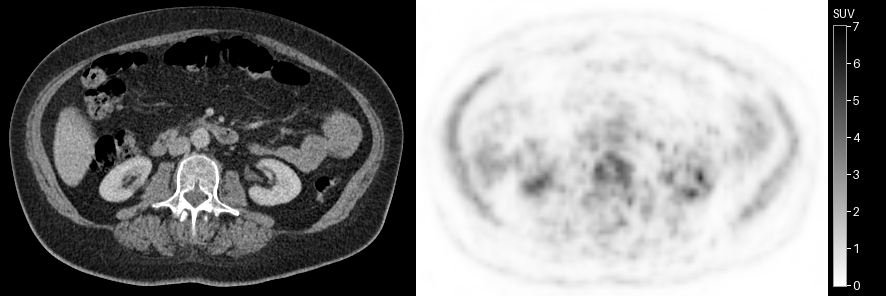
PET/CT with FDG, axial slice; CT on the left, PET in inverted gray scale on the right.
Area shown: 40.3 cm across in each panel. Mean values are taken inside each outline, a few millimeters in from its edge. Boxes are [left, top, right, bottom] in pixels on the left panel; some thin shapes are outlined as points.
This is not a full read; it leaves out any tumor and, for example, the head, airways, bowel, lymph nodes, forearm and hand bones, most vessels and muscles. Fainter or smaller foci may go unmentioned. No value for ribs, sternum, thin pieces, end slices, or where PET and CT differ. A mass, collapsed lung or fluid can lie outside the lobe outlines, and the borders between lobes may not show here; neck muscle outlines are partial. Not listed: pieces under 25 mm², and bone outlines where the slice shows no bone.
The slice passes through the abdomen.
The left kidney is at [249, 159, 301, 204], SUVmean about 2.8. Right kidney [98, 156, 151, 201]: SUVmean about 2.3. Liver [54, 107, 94, 186]: SUVmean about 1.5. Aorta [191, 128, 210, 147]: SUVmean about 2.5. Inferior vena cava [169, 137, 190, 155]: SUVmean about 2.1. Left deep back muscles, [200, 217, 264, 253], SUVmean about 0.8. Right deep back muscles [120, 213, 188, 253]: SUVmean about 1.0. Left psoas, [223, 170, 245, 204], SUVmean about 1.5. Right psoas, [145, 163, 171, 201], SUVmean about 1.2. Vertebrae (parts of two levels), outline 192,155 205,155 215,162 218,172 215,194 222,204 237,210 237,215 226,211 216,215 214,211 199,209 193,229 192,212 188,208 182,208 176,215 168,206 152,206 175,194 179,164 and [181, 212, 186, 220], SUVmean about 3.2.
Increased uptake in or close to the left kidney lies at [272, 190, 279, 196] and [281, 172, 286, 181]; brightest of these: peak SUV 5.9 in this picture. On PET there is increased uptake at [113, 180, 127, 188], in or next to the right kidney (peak SUV 4.7 in this picture).